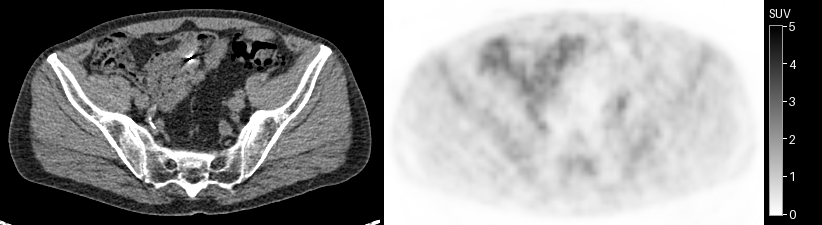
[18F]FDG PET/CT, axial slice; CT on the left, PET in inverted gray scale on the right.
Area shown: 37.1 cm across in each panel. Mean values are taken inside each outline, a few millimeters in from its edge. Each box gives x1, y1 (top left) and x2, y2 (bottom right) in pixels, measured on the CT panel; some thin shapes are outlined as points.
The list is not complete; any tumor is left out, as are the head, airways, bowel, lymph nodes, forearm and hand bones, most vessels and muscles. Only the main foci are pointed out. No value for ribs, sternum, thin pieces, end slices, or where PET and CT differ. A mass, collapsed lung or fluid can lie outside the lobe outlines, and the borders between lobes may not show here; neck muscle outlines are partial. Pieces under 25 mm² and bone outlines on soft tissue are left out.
Pelvic level.
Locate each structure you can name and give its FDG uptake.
On this slice:
- Left iliac artery: x1=235 y1=90 x2=244 y2=96
- Right iliac artery: x1=131 y1=88 x2=139 y2=95
- Left iliac vein: x1=228 y1=96 x2=244 y2=110
- Right iliac vein: x1=135 y1=94 x2=148 y2=107
- Left paraspinal muscles: x1=208 y1=188 x2=224 y2=199
- Right paraspinal muscles: x1=160 y1=185 x2=184 y2=196
- Left gluteus maximus: outline 331,147 341,148 342,154 341,161 331,169 283,182 247,198 240,193 246,183 277,163 301,159; mean SUV 0.6
- Right gluteus maximus: outline 35,143 110,163 141,180 151,198 142,201 52,172 38,159; mean SUV 0.6
- Left gluteus medius: x1=274 y1=74 x2=347 y2=156; mean SUV 0.7
- Right gluteus medius: x1=32 y1=79 x2=111 y2=155; mean SUV 0.7
- Left gluteus minimus: outline 328,59 336,66 336,73 307,116 289,125 308,101 320,68; mean SUV 0.8
- Right gluteus minimus: outline 48,68 68,101 96,126 97,133 81,127 61,110 49,92 45,75; mean SUV 0.8
- Left iliopsoas muscle: x1=245 y1=48 x2=314 y2=109; mean SUV 0.8
- Right iliopsoas muscle: x1=71 y1=63 x2=130 y2=112; mean SUV 0.9
- Left iliac bone: outline 322,45 327,46 330,55 319,68 307,101 282,128 259,166 245,176 243,151 252,129 251,117 257,111 278,108 294,93; mean SUV 1.2
- Right iliac bone: outline 54,53 95,105 131,120 128,127 144,153 142,172 135,175 103,131 69,101 48,61; mean SUV 1.3
- Sacrum: x1=131 y1=122 x2=251 y2=196; mean SUV 1.0